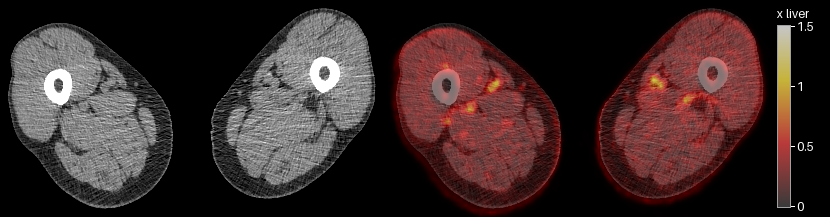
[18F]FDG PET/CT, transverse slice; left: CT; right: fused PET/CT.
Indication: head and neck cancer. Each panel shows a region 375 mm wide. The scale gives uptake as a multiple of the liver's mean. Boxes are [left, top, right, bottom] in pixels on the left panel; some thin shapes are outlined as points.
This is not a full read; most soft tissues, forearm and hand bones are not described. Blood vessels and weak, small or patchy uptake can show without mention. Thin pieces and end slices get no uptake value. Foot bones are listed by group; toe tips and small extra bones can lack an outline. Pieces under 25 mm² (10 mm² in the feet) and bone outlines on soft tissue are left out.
Thigh level.
The left femur is at [309, 56, 339, 92], mean uptake 0.2 times the liver's. Right femur, [44, 68, 72, 105], mean uptake 0.1 times the liver's.